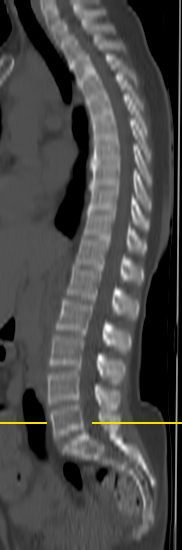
The yellow line on this side view shows where the following axial slice lies.
Level: L5.
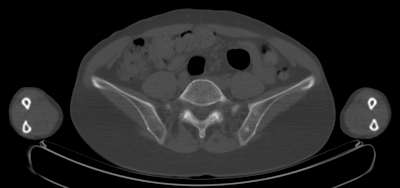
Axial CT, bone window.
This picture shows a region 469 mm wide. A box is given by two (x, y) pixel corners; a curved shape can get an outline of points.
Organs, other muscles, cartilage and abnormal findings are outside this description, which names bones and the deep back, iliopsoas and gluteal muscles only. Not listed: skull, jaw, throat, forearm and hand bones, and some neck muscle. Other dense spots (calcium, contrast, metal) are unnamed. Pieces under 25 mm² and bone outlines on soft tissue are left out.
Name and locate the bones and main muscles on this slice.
Structures:
L5 vertebra: (179, 79)-(227, 105) and outline (186, 112) (200, 121) (215, 113) (219, 121) (208, 125) (204, 130) (203, 137) (200, 137) (199, 130) (190, 122) (182, 119)
Left ilium: outline (310, 76) (314, 78) (312, 86) (274, 102) (265, 111) (247, 142) (240, 144) (237, 133) (248, 115) (250, 104) (273, 96)
Right ilium: outline (92, 76) (151, 104) (166, 131) (163, 142) (157, 141) (137, 109) (128, 100) (94, 86)
Left deep back muscles: (206, 126)-(235, 151)
Right deep back muscles: (167, 120)-(197, 151)
Right gluteus maximus: (141, 132)-(146, 136)
Left gluteus medius: outline (296, 92) (301, 93) (301, 98) (265, 127) (260, 128) (270, 108) (282, 98)
Right gluteus medius: outline (105, 91) (112, 92) (127, 101) (138, 113) (142, 126) (108, 100) (104, 96)
Left iliopsoas: (229, 73)-(275, 100)
Right iliopsoas: (122, 72)-(176, 98)